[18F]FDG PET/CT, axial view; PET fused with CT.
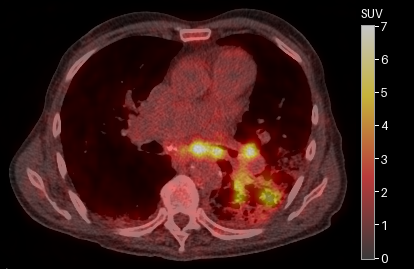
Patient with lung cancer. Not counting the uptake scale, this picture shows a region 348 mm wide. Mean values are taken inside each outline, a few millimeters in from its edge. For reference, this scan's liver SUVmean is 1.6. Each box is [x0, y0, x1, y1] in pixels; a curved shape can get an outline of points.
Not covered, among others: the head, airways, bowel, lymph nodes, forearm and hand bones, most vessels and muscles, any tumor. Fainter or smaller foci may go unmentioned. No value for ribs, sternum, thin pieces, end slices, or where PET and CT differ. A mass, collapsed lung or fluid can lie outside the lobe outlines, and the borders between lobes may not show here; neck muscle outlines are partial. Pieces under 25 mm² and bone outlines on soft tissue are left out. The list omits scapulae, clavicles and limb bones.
Thoracic level.
The left lower lobe is at [216, 195, 223, 205] and [269, 156, 276, 164]. Right lower lobe, [74, 152, 175, 218], SUVmean 0.7, below the liver. The left upper lobe is at [219, 35, 310, 170] and [290, 175, 293, 183], SUVmean 0.7, below the liver. Right upper lobe, [60, 36, 181, 185], SUVmean 0.6, well below the liver. Aorta [171, 62, 209, 98] and [191, 158, 221, 191]: SUVmean 1.6, similar to the liver. Main pulmonary artery [213, 52, 252, 97]: SUVmean 1.4, similar to the liver. The pulmonary artery is at [139, 105, 193, 138], SUVmean 1.5, similar to the liver. The left deep back muscles are at [187, 235, 226, 252], SUVmean 0.8. The right deep back muscles are at [143, 232, 175, 251], SUVmean 0.9. The sternum is at [180, 29, 210, 41]. Vertebrae (parts of two levels): outline 179,176 189,178 195,187 198,201 193,210 193,218 198,228 183,229 188,225 190,215 182,211 173,212 179,207 189,209 191,206 188,201 190,193 186,188 179,185 165,188 and [165, 216, 179, 229] and [168, 229, 189, 245]. Right ribs: [66, 52, 92, 80] and [53, 115, 59, 137] and [57, 153, 65, 178] and [70, 192, 89, 223] and outline 161,208 165,213 165,218 150,231 139,235 127,235 120,232 120,230 143,226 151,222. Left ribs at [276, 39, 301, 61] and [311, 105, 316, 124] and [307, 141, 315, 160] and [285, 178, 303, 208] and outline 200,210 221,227 261,231 247,237 219,237 199,222 197,216.
An area of increased uptake lies in the chest, left of the midline, next to the aorta, covering [170, 134, 228, 161]; peak above SUV 7, the top of the scale. Increased uptake in the chest, left of the midline, next to the left upper lobe covers [229, 139, 283, 218] (peak above SUV 7, the top of the scale).